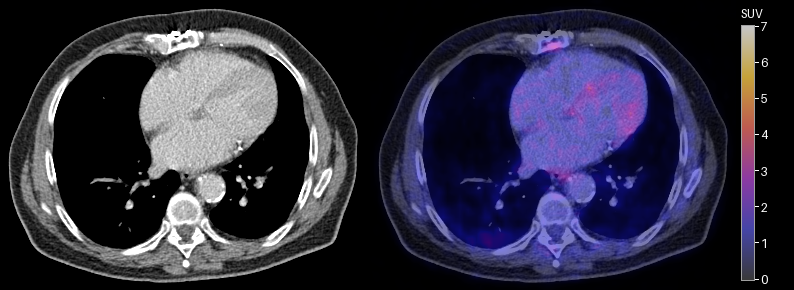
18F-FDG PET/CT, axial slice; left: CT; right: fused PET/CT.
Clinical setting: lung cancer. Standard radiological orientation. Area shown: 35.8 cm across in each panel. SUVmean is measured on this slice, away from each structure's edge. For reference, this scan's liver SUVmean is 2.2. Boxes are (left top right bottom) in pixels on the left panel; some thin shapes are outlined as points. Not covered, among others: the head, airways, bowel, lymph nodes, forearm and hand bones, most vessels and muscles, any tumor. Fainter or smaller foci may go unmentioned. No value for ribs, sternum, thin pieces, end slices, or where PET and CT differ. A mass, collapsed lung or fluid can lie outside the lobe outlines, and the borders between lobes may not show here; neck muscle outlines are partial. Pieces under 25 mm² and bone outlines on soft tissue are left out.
Chest.
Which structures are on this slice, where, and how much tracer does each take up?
| Structure | Location | Uptake |
|---|---|---|
| lower lobe of the left lung | (211 133 308 233) | mean SUV 0.6, well below the liver |
| lower lobe of the right lung | (54 121 179 237) | mean SUV 0.6, well below the liver |
| middle lobe of the right lung | (55 54 153 137) | mean SUV 0.4, well below the liver |
| upper lobe of the left lung | outline 269,58 279,62 293,76 301,93 307,132 286,133 249,152 258,139 265,138 278,113 278,85 | mean SUV 0.4, well below the liver |
| heart muscle | outline 249,65 267,68 273,74 277,85 277,110 270,126 253,143 235,147 234,142 253,130 268,110 269,85 266,79 259,73 251,73 241,78 228,95 208,104 202,112 198,104 231,71 | mean SUV 2.2, similar to the liver |
| left atrium | (154 118 231 167) | mean SUV 1.5, below the liver |
| right atrium | (140 71 196 130) | mean SUV 1.6, below the liver |
| left ventricle | (201 74 268 143) | mean SUV 1.7, below the liver |
| right ventricle | (171 50 253 104) | mean SUV 1.3, below the liver |
| aorta | (198 174 225 201) | mean SUV 1.4, below the liver |
| left paraspinal muscles | (192 245 237 264) | mean SUV 1.0 |
| right paraspinal muscles | (143 247 180 267) | mean SUV 1.1 |
| left scapula | (313 168 331 197) | - |
| right scapula | (42 203 50 213) | - |
| sternum | (164 31 197 53) | - |
| vertebrae (parts of three levels) | (169 195 196 214) and (192 228 202 238) and (169 230 179 240) and (169 238 204 257) and (183 261 188 266) | - |
| right ribs | (49 79 67 123) and (46 153 56 184) and (57 207 82 240) and outline 164,221 168,225 168,231 153,247 126,254 126,251 131,248 153,238 161,230 | - |
| left ribs | (269 51 305 90) and (309 128 316 164) and (298 179 310 207) and (202 219 223 241) and (263 224 290 246) | - |